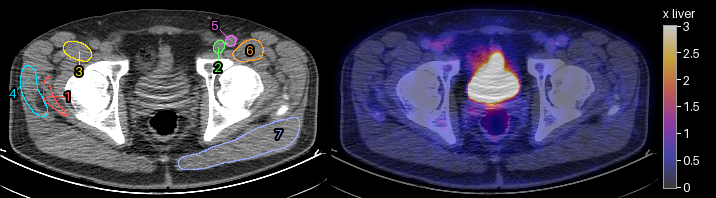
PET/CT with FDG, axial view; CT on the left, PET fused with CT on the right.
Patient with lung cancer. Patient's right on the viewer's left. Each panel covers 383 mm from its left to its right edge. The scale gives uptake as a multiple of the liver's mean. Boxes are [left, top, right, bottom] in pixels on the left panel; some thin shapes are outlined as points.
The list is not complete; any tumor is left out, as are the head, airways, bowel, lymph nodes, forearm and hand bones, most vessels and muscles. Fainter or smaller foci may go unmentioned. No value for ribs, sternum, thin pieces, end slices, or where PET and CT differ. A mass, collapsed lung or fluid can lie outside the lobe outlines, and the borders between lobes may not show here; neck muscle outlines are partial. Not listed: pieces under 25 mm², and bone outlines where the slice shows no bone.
Pelvis.
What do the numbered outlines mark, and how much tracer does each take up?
1: right gluteus minimus
2: left external iliac or femoral vein
3: right iliopsoas muscle, about 0.3 x liver
4: right gluteus medius, about 0.3 x liver
5: left external iliac or femoral artery
6: left iliopsoas muscle, about 0.2 x liver
7: left gluteus maximus, about 0.3 x liver
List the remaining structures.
Bladder: [136, 65, 188, 99]; peak above the display maximum of 3 x liver
Right external iliac or femoral artery: [90, 40, 99, 49]
Right external iliac or femoral vein: [100, 42, 112, 54]
Right gluteus maximus: [29, 118, 151, 172]; about 0.3 x liver
Left gluteus medius: [288, 72, 303, 106]
Left pelvic bone around the acetabulum: outline 199,59 227,59 232,63 229,71 215,76 214,92 227,104 241,107 249,113 221,129 207,141 204,140 204,135 209,118 209,92 205,78 198,71; about 0.4 x liver
Right pelvic bone around the acetabulum: [77, 61, 127, 143]; about 0.5 x liver
Left femur: [217, 65, 263, 111] and [278, 107, 286, 114]; about 0.2 x liver
Right femur: [64, 69, 109, 114]; about 0.3 x liver
Increased uptake in or close to the bladder lies at [136, 52, 188, 105]; peak above the display maximum of 3 x liver.